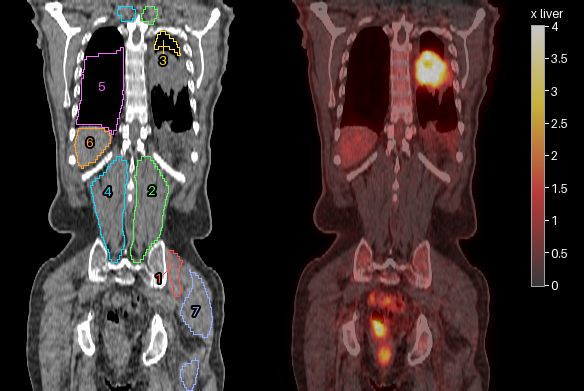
[18F]FDG PET/CT, coronal reformat; CT on the left, PET fused with CT on the right.
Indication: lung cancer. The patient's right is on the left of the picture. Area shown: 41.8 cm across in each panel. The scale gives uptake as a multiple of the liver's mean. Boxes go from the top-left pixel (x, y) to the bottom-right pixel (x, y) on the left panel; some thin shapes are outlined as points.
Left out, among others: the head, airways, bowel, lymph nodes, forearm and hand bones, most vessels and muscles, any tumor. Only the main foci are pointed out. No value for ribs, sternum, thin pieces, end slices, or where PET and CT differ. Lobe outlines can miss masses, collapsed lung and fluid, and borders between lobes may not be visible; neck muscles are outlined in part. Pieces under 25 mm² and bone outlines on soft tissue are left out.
The plane lies in the back part of the trunk.
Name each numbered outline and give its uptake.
1: left gluteus medius
2: left paraspinal muscles, about 0.3 x liver
3: upper lobe of the left lung
4: right paraspinal muscles, about 0.3 x liver
5: lower lobe of the right lung, about 0.3 x liver
6: liver, mean uptake on this slice 1.0 times the whole liver's mean
7: left gluteus maximus, about 0.3 x liver
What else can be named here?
Lower lobe of the left lung: (151, 84) to (192, 134); about 0.5 x liver
Upper lobe of the right lung: (86, 28) to (123, 55); about 0.3 x liver
Right gluteus maximus: (40, 250) to (84, 387); about 0.3 x liver
Left pelvic bone: (143, 313) to (166, 365); about 0.6 x liver
Left iliac bone: (148, 241) to (165, 287); about 0.7 x liver
Right iliac bone: (89, 238) to (106, 281); about 0.8 x liver
Right ischium: (78, 310) to (94, 356); about 0.5 x liver
Sacrum: outline (122, 260) (127, 260) (131, 266) (146, 266) (147, 271) (151, 272) (152, 284) (146, 284) (140, 274) (140, 268) (128, 268) (125, 262) (121, 268) (109, 268) (104, 281) (95, 281) (97, 269) (102, 269) (106, 263) (112, 263) (113, 266) (117, 266) and (114, 272) to (133, 284); about 0.7 x liver
Left scapula: outline (213, 9) (218, 9) (219, 15) (215, 24) (209, 27) (206, 33) (202, 34) (200, 46) (203, 71) (197, 87) (197, 81) (202, 71) (199, 41) (197, 37) (194, 37) (193, 33) (187, 33) (186, 28) (190, 28) (191, 31) (202, 31) (208, 24)
Right scapula: outline (48, 3) (60, 3) (61, 15) (65, 19) (66, 24) (69, 25) (70, 28) (79, 28) (79, 33) (74, 33) (73, 37) (70, 38) (66, 50) (65, 77) (66, 90) (69, 97) (69, 105) (65, 105) (64, 77) (64, 59) (67, 38) (66, 34) (54, 18) (54, 16) (50, 15) (50, 13) (48, 12) (48, 9) (46, 8); about 0.3 x liver
Vertebrae (parts of 11 levels): (128, 19) to (146, 27) and (127, 25) to (145, 46) and (126, 47) to (143, 62) and (126, 63) to (143, 77) and (126, 78) to (145, 93) and (126, 94) to (146, 108) and (125, 109) to (146, 124) and (122, 125) to (128, 137) and (141, 128) to (145, 140) and (123, 141) to (129, 146) and (138, 141) to (140, 149) and (121, 144) to (125, 155) and (140, 144) to (144, 155) and (130, 156) to (133, 171) and (128, 178) to (132, 190) and (128, 194) to (130, 199); about 0.8 x liver
Right ribs: (95, 19) to (105, 24) and (119, 28) to (126, 33) and (82, 34) to (89, 43) and (77, 53) to (83, 62) and (75, 69) to (80, 80) and (74, 88) to (79, 96) and (72, 106) to (76, 118) and (120, 125) to (124, 130) and (70, 128) to (74, 140) and outline (107, 153) (110, 153) (110, 159) (108, 162) (106, 162) (102, 168) (98, 168) (97, 171) (92, 171) (91, 174) (85, 178) (85, 180) (82, 180) (82, 175) (84, 175) (85, 172) (91, 172) (92, 169) (95, 169) (96, 166) (99, 166) (101, 160) (104, 159) (104, 156) (106, 156) and (69, 156) to (74, 165)
Left ribs: (147, 28) to (157, 33) and (169, 28) to (186, 40) and (145, 44) to (146, 49) and (184, 47) to (190, 55) and (186, 59) to (193, 74) and (188, 81) to (193, 93) and (191, 100) to (195, 112) and (194, 122) to (198, 134) and (146, 125) to (150, 134) and (192, 153) to (196, 162) and outline (153, 153) (157, 153) (162, 162) (165, 163) (166, 166) (169, 166) (173, 172) (176, 172) (177, 175) (179, 172) (184, 175) (183, 184) (181, 184) (181, 181) (178, 180) (177, 177) (174, 177) (173, 174) (170, 174) (169, 171) (166, 171) (165, 168) (161, 168) (161, 166) (158, 165)
An area of increased uptake lies in the chest, left of the midline, next to the lower lobe of the left lung and the upper lobe of the left lung, covering (150, 50) to (185, 90); peak above the display maximum of 4 x liver.
There is increased uptake outside the named organs at (108, 319) to (120, 337), (114, 350) to (124, 362), (120, 300) to (124, 302) and (106, 297) to (108, 299) (brightest of these: up to 3.9 x liver).